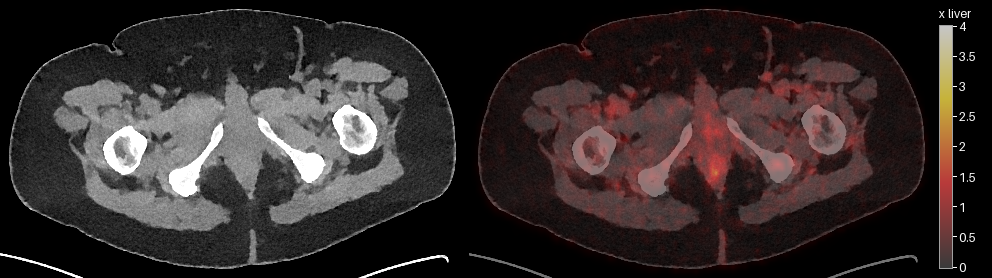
FDG PET/CT, transverse slice; CT on the left, PET fused with CT on the right.
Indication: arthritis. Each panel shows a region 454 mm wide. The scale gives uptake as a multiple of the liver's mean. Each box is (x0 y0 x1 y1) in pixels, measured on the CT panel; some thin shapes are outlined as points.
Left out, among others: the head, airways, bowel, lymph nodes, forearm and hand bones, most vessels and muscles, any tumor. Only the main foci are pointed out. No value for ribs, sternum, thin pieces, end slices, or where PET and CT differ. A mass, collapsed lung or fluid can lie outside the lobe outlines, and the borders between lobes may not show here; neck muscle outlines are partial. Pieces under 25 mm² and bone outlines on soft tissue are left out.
Pelvic level.
Left gluteus maximus outline 386,154 392,154 398,163 398,172 376,189 287,224 279,224 274,218 277,206 300,191 324,185 346,174 367,171 378,165: about 0.3 x liver. Right gluteus maximus (88 177 227 229): about 0.3 x liver. Left iliopsoas muscle at (328 93 345 107). The left ischiopubic ramus and ischium are at outline 257,118 268,122 272,132 293,150 319,155 323,159 319,177 311,183 301,178 289,156 273,146 261,132, about 0.4 x liver. Right ischiopubic ramus and ischium, outline 218,124 222,124 222,135 200,167 196,190 183,197 175,192 169,174 200,157, about 0.4 x liver. The left femur is at (332 104 377 154), about 0.4 x liver. The right femur is at (103 125 148 173), about 0.5 x liver.